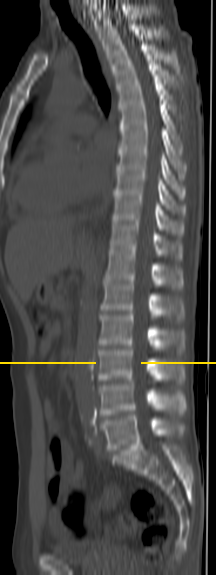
The yellow line on this side view shows where the following axial slice lies.
The slice is at L3.
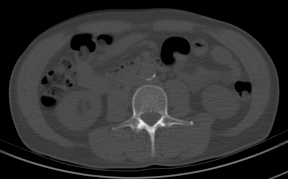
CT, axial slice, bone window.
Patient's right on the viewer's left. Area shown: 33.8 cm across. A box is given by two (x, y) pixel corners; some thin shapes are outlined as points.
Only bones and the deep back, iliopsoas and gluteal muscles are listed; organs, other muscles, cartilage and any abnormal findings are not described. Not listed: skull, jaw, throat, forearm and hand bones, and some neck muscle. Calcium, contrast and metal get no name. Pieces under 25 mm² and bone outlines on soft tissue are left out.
| Structure | Location |
|---|---|
| L3 vertebra | outline (144, 85) (162, 89) (167, 101) (166, 112) (170, 117) (192, 122) (190, 125) (159, 125) (154, 131) (152, 152) (150, 134) (145, 128) (134, 130) (125, 125) (113, 129) (132, 117) (133, 96) |
| left deep back muscles | (157, 126)-(206, 156) |
| right deep back muscles | (94, 130)-(149, 160) |
| left psoas | (166, 80)-(189, 115) |
| right psoas | (107, 89)-(128, 120) |